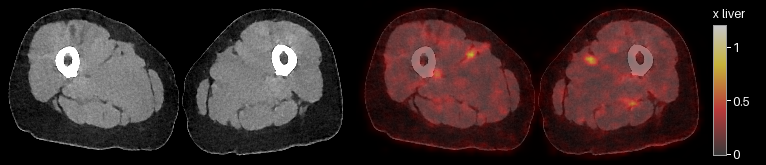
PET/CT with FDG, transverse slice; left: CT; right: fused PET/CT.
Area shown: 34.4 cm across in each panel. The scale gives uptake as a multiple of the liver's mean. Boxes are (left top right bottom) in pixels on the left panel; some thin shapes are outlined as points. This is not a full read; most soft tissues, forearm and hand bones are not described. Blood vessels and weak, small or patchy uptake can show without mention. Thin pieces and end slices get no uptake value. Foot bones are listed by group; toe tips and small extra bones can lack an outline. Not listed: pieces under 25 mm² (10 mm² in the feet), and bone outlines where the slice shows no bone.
The slice passes through the thighs.
[{"structure": "left femur", "location": "(272 42 297 75)", "uptake": "mean uptake 0.2 times the liver's"}, {"structure": "right femur", "location": "(56 45 79 76)", "uptake": "mean uptake 0.1 times the liver's"}]